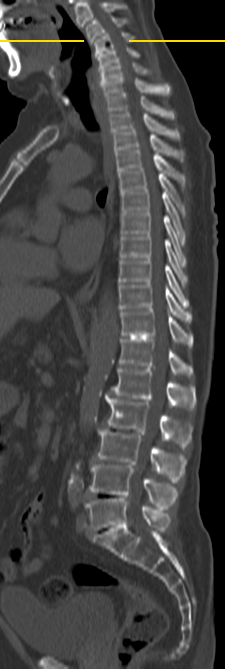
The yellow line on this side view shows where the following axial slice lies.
The line crosses the C4 vertebral body.
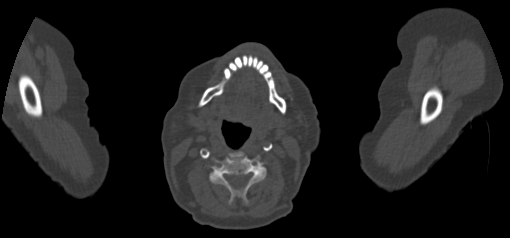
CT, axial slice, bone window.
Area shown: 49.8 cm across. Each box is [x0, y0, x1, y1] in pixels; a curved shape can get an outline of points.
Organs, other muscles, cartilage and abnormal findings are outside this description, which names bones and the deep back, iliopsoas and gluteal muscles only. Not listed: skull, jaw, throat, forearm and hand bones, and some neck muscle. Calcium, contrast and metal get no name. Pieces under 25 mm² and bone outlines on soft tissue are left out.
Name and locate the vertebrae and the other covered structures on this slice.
[{"structure": "part of C3", "location": "[229, 151, 242, 157]"}, {"structure": "C4 vertebra", "location": "[209, 156, 265, 203]"}, {"structure": "left humerus", "location": "[419, 86, 442, 125]"}, {"structure": "right humerus", "location": "[18, 74, 42, 118]"}]